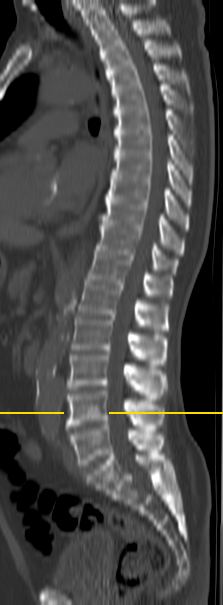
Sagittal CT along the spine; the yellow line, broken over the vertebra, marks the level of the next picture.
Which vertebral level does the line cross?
The slice is at L4.
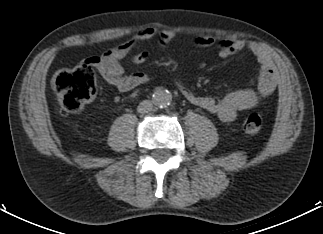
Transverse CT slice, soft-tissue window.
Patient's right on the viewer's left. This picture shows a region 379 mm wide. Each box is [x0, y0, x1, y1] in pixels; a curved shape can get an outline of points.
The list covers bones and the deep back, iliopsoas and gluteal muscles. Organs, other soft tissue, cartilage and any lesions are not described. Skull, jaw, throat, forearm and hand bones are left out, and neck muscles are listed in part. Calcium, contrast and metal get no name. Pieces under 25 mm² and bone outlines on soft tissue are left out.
| Structure | Location |
|---|---|
| L4 | [138, 117, 183, 153] and outline 176,157 180,157 178,165 164,173 159,197 156,195 156,173 151,169 142,171 143,164 147,159 151,159 162,165 |
| left paraspinal muscles | [167, 164, 224, 205] |
| right paraspinal muscles | [98, 166, 154, 205] |
| left psoas muscle | [186, 113, 216, 151] |
| right psoas muscle | [109, 115, 135, 150] |